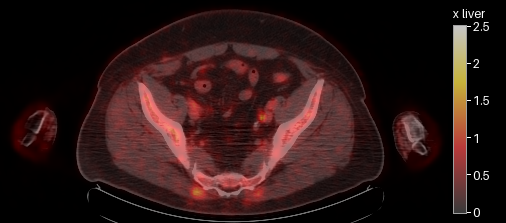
PET/CT with FDG, axial slice; fused image.
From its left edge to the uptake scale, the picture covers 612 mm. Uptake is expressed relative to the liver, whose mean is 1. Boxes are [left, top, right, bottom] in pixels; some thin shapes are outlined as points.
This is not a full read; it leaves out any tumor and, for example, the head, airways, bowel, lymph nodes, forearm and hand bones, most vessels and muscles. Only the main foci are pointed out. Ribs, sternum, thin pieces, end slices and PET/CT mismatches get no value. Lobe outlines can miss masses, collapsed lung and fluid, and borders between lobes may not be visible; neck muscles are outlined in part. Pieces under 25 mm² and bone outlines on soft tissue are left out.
Pelvis.
| Structure | Location | Uptake |
|---|---|---|
| left iliac artery | [266, 103, 269, 107] | - |
| right iliac artery | [188, 100, 198, 109] | - |
| left iliac vein | [263, 111, 271, 122] | - |
| right iliac vein | [189, 109, 197, 119] | - |
| left gluteus maximus | [259, 149, 348, 198] | about 0.3 x liver |
| right gluteus maximus | [110, 144, 198, 197] | about 0.3 x liver |
| left gluteus medius | [294, 94, 350, 156] | about 0.3 x liver |
| right gluteus medius | [107, 92, 169, 156] | about 0.4 x liver |
| left gluteus minimus | outline 325,86 333,91 330,107 319,126 309,135 302,137 302,132 317,114 320,94 | about 0.3 x liver |
| right gluteus minimus | outline 130,86 136,89 140,109 160,134 160,140 145,129 132,112 127,98 127,89 | about 0.3 x liver |
| left iliopsoas muscle | [269, 79, 316, 122] | about 0.3 x liver |
| right iliopsoas muscle | [144, 78, 186, 121] | about 0.3 x liver |
| left iliac bone | outline 319,80 323,80 323,83 314,117 286,152 271,168 266,169 265,165 272,153 274,137 279,126 296,117 304,109 | about 0.8 x liver |
| right iliac bone | outline 138,83 148,90 160,112 181,127 188,158 187,167 172,151 161,132 146,117 141,104 | about 0.9 x liver |
| sacrum | [192, 165, 266, 196] | about 0.7 x liver |